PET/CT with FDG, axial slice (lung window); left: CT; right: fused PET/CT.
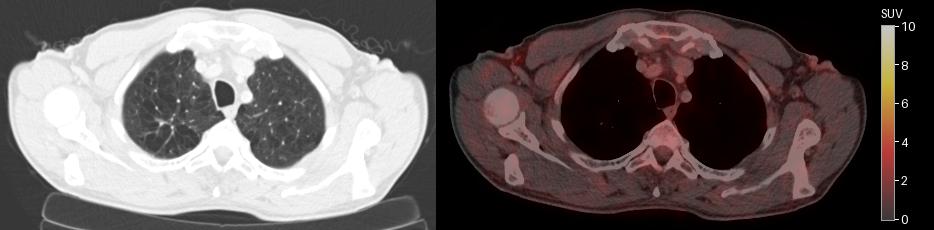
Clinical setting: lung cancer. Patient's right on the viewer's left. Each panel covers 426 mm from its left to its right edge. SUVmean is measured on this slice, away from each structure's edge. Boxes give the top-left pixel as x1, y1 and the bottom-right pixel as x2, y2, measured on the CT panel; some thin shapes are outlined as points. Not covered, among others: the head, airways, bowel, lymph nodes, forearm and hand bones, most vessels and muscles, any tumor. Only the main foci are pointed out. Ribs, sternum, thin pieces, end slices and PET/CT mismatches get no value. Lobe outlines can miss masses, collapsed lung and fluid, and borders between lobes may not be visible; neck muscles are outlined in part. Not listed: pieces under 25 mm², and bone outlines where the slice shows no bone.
The slice passes through the chest.
Structures:
- Left upper lobe: x1=234 y1=57 x2=324 y2=168; SUVmean 0.3
- Right upper lobe: x1=122 y1=49 x2=224 y2=159; SUVmean 0.3
- Left deep back muscles: x1=223 y1=172 x2=253 y2=196; SUVmean 0.8
- Right deep back muscles: x1=183 y1=167 x2=213 y2=191; SUVmean 0.7
- Left clavicle: x1=241 y1=41 x2=254 y2=51
- Right clavicle: x1=197 y1=36 x2=210 y2=47
- Right humerus: x1=42 y1=87 x2=81 y2=129; SUVmean 1.1
- Left scapula: outline 362,119 373,121 380,132 378,142 363,153 374,188 372,194 355,197 354,176 349,171 315,190 283,194 293,187 300,190 317,186 335,172 344,163; SUVmean 1.0
- Right scapula: outline 82,112 85,126 99,140 99,150 112,158 59,132 and x1=64 y1=154 x2=83 y2=184; SUVmean 0.9
- Sternum: x1=199 y1=21 x2=253 y2=40
- Vertebrae (parts of two levels): x1=207 y1=120 x2=242 y2=146 and x1=187 y1=149 x2=216 y2=171 and x1=227 y1=150 x2=256 y2=177 and x1=214 y1=187 x2=218 y2=196; SUVmean 1.6
- Right ribs: x1=167 y1=26 x2=186 y2=51 and x1=114 y1=64 x2=138 y2=102 and x1=113 y1=121 x2=124 y2=140 and outline 204,141 203,150 178,168 154,171 131,156 136,154 153,160 175,160 193,151
- Left ribs: x1=265 y1=33 x2=282 y2=57 and x1=310 y1=72 x2=329 y2=100 and x1=322 y1=127 x2=335 y2=149 and outline 244,143 247,144 247,152 264,166 277,170 302,169 302,173 287,180 263,176 242,153